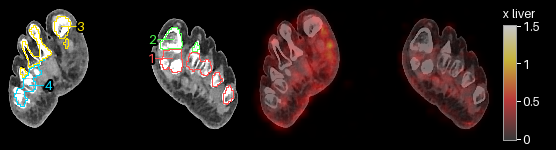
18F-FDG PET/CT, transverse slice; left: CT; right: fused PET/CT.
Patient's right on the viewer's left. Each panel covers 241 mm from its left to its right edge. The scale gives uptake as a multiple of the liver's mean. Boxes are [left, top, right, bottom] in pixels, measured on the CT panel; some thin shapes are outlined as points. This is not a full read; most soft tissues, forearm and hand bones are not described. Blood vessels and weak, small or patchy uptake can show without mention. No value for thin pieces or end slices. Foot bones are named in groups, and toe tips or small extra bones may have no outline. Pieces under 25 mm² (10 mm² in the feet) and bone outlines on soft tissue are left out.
Ankle or foot level.
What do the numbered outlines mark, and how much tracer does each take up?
1: left metatarsals, about 0.1 x liver
2: left toe bones, about 0.0 x liver
3: right toe bones, about 0.2 x liver
4: right metatarsals